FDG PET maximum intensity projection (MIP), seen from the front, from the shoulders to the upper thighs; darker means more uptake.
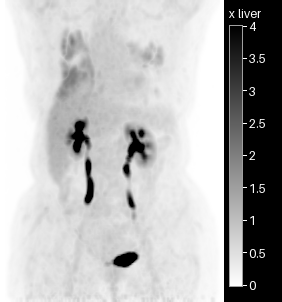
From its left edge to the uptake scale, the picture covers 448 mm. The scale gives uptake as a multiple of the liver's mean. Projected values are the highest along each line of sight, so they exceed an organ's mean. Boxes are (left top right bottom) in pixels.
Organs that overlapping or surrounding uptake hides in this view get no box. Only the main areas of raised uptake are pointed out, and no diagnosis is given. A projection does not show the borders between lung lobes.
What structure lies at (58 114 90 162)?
Right kidney, peak above the display maximum of 4 x liver.
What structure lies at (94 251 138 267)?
Bladder, peak above the display maximum of 4 x liver.
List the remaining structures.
Spleen: (122 102 173 132); around 0.7 on the scale as projected
Liver: (44 86 134 187); around 1.0 on the scale as projected
Left kidney: (119 119 159 172); peak above the display maximum of 4 x liver
Focal uptake in the chest, right of the midline, at (63 34 77 60): up to 2.1 x liver. Increased uptake in the chest, right of the midline covers (58 66 87 90) (up to 2.1 x liver). There is a focus of increased uptake in the chest, left of the midline (up to 1.5 x liver), at (143 54 150 60). There is a focus of increased uptake in the chest, right of the midline (up to 1.5 x liver), at (62 61 68 68).
Further areas of uptake project over the abdomen or pelvis at (83 156 94 205) and (126 191 135 210); brightest of these: peak above the display maximum of 4 x liver.